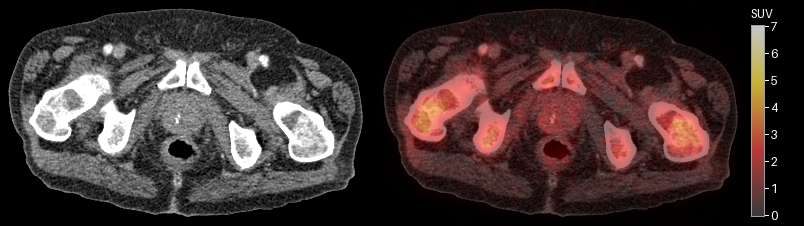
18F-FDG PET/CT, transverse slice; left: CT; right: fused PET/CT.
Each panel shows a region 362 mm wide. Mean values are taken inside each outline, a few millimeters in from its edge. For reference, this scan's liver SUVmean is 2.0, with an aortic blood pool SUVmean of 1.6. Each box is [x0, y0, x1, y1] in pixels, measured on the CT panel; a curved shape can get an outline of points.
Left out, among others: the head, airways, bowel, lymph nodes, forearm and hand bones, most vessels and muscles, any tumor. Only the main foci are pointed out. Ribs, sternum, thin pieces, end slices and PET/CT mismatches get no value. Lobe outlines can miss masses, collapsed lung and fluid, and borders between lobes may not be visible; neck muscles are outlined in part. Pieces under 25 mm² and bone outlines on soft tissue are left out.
The slice passes through the pelvis.
| Structure | Location | Uptake |
|---|---|---|
| right femoral artery | [103, 44, 112, 54] | - |
| right femoral vein | [114, 47, 122, 54] | - |
| left gluteus maximus | [193, 167, 335, 201] | SUVmean 0.5 |
| right gluteus maximus | [34, 147, 153, 197] | SUVmean 0.6 |
| left iliopsoas | [288, 79, 306, 98] | SUVmean 0.7 |
| right iliopsoas | [71, 55, 92, 71] | SUVmean 0.9 |
| left ischium | [230, 122, 259, 169] | SUVmean 2.1 |
| left pubic body | [187, 62, 210, 94] | SUVmean 2.3 |
| right ischium | [99, 108, 133, 154] | SUVmean 2.6 |
| right hip bone | [157, 59, 184, 89] | SUVmean 2.7 |
| left femur | [273, 100, 333, 161] | SUVmean 2.5 |
| right femur | [29, 73, 110, 140] | SUVmean 2.7 |